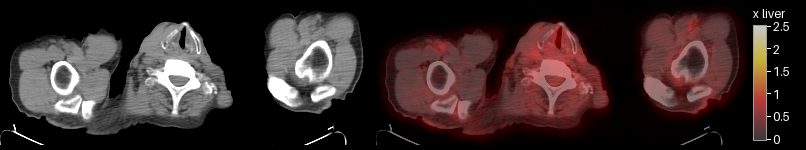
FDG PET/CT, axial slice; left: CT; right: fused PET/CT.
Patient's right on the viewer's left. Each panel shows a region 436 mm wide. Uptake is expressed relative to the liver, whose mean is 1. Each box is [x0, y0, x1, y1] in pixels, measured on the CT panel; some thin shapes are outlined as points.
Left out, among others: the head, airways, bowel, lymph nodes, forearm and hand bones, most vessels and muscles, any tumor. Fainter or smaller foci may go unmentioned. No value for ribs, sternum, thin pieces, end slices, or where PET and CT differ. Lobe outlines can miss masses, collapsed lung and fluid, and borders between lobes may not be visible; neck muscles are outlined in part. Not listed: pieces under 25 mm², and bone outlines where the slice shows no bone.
Lower neck and top of the chest.
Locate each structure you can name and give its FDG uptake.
Structures:
- Left deep back muscles: [181, 93, 205, 113]; mean uptake 0.5 times the liver's
- Right deep back muscles: [148, 88, 167, 109]; mean uptake 0.5 times the liver's
- Left clavicle: [271, 78, 296, 104]; mean uptake 0.2 times the liver's
- Right clavicle: [82, 101, 93, 117]
- Left humerus: [296, 40, 331, 83]; mean uptake 0.2 times the liver's
- Right humerus: [51, 61, 78, 96]; mean uptake 0.2 times the liver's
- Left scapula: [312, 82, 334, 100]
- Right scapula: [56, 95, 81, 112]; mean uptake 0.3 times the liver's
- Vertebrae (parts of two levels): outline 167,61 184,62 207,78 201,79 198,87 190,88 180,96 176,113 172,112 173,97 169,89 147,71 149,68 161,68 and [146, 79, 152, 85] and [203, 85, 211, 93]